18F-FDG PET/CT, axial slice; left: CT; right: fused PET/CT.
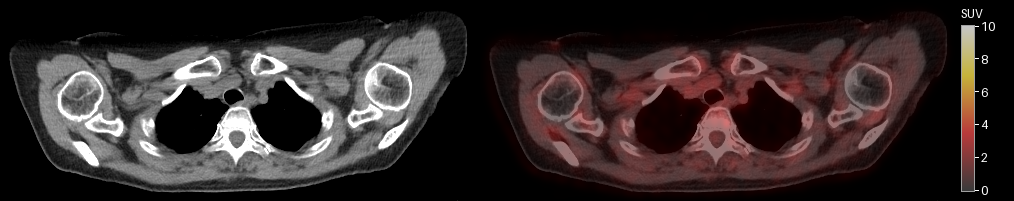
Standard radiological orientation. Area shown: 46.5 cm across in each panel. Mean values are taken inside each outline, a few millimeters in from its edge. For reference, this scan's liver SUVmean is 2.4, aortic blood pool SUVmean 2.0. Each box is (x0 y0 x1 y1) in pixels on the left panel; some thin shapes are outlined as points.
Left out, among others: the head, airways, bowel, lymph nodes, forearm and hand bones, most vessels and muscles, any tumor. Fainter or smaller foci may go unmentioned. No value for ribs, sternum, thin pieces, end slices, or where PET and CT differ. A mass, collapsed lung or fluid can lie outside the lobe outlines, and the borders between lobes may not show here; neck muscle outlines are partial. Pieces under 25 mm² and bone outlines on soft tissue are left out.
Level of the thoracic inlet.
Structures:
- Left upper lobe: (252 83 319 150); SUVmean 0.5, well below the liver
- Right upper lobe: (157 89 226 152); SUVmean 0.5, well below the liver
- Left deep back muscles: (241 153 269 173); SUVmean 1.4
- Right deep back muscles: (202 151 232 173); SUVmean 1.3
- Left clavicle: (251 54 288 73); SUVmean 1.1
- Right clavicle: (172 57 220 79); SUVmean 1.4
- Left humerus: (365 63 411 110); SUVmean 0.4
- Right humerus: (58 71 102 121); SUVmean 0.5
- Left scapula: (348 103 383 127) and (380 121 407 147); SUVmean 0.9
- Right scapula: (84 113 123 135) and (74 142 97 164); SUVmean 1.2
- Vertebrae (parts of two levels): (222 106 252 128) and outline 225,130 230,130 227,138 235,149 243,144 246,130 250,138 262,146 267,154 262,156 246,149 235,159 225,149 208,152 207,149 223,137; SUVmean 2.0
- Right ribs: (163 87 183 105) and (143 121 154 135) and (213 124 221 139) and (141 142 161 156)
- Left ribs: (286 81 312 102) and (321 113 331 130) and (252 125 263 142) and (299 139 329 157) and (266 144 272 150)